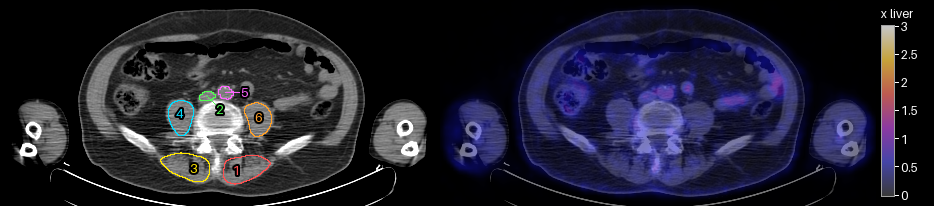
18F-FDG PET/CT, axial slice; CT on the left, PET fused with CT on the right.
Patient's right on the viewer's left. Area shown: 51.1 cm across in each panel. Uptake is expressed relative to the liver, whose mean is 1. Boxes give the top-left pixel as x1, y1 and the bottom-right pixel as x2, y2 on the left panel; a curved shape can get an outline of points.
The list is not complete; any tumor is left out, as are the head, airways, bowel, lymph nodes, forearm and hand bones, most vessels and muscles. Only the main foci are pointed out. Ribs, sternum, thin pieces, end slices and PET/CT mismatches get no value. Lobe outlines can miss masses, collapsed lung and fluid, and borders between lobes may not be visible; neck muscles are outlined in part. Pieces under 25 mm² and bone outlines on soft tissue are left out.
Lower abdomen, at the iliac crests.
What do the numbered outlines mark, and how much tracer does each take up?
1: left deep back muscles, mean uptake 0.4 times the liver's
2: inferior vena cava
3: right deep back muscles, mean uptake 0.3 times the liver's
4: right psoas, mean uptake 0.4 times the liver's
5: aorta
6: left psoas, mean uptake 0.3 times the liver's
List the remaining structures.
Left ilium: x1=278 y1=136 x2=309 y2=152
Right ilium: x1=123 y1=128 x2=146 y2=148
Vertebrae (parts of two levels): x1=198 y1=101 x2=242 y2=132 and outline 201,128 214,133 206,136 208,142 199,150 193,149 188,141 179,141 192,137 and x1=228 y1=135 x2=242 y2=152 and x1=199 y1=145 x2=210 y2=152 and x1=225 y1=146 x2=236 y2=154 and x1=212 y1=158 x2=219 y2=171; mean uptake 0.5 times the liver's